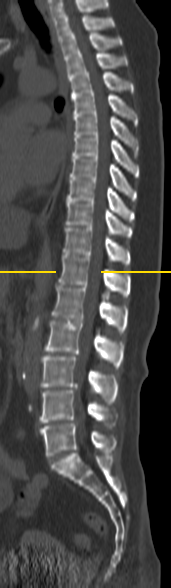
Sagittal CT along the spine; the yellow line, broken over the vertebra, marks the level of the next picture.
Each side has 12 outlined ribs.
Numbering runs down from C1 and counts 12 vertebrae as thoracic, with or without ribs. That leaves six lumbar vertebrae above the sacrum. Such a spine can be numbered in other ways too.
The line crosses the L1 vertebral body.
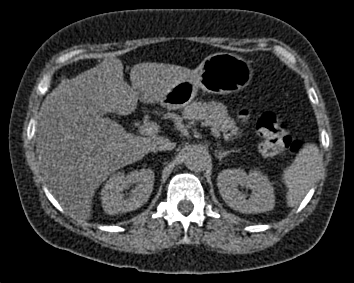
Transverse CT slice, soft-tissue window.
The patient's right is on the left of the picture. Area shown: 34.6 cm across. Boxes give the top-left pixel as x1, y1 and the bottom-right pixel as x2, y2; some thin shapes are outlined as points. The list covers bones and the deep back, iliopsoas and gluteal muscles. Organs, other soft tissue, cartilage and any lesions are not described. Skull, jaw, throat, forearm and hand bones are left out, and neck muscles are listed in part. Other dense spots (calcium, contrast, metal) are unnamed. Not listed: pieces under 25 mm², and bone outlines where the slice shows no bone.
Anatomy:
L1 vertebra: x1=166 y1=173 x2=203 y2=229
Left 9th rib: x1=309 y1=89 x2=317 y2=102
Left 10th rib: x1=321 y1=129 x2=328 y2=146
Left 11th rib: x1=298 y1=189 x2=314 y2=209
Left 12th rib: x1=246 y1=224 x2=268 y2=231
Right 9th rib: x1=38 y1=84 x2=46 y2=92
Right 10th rib: x1=27 y1=120 x2=34 y2=137
Right 11th rib: x1=44 y1=187 x2=60 y2=209
Right 12th rib: x1=98 y1=226 x2=123 y2=231
Left deep back muscles: x1=191 y1=218 x2=257 y2=251
Right deep back muscles: x1=115 y1=221 x2=180 y2=249